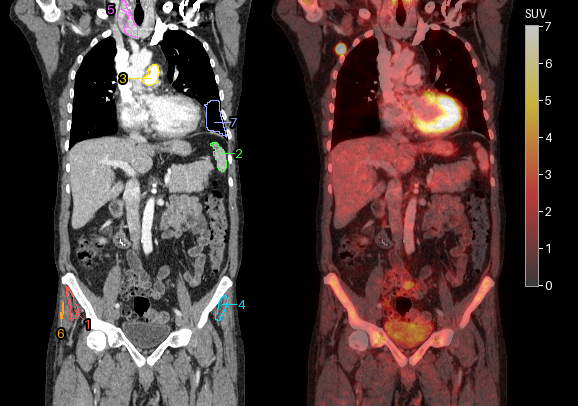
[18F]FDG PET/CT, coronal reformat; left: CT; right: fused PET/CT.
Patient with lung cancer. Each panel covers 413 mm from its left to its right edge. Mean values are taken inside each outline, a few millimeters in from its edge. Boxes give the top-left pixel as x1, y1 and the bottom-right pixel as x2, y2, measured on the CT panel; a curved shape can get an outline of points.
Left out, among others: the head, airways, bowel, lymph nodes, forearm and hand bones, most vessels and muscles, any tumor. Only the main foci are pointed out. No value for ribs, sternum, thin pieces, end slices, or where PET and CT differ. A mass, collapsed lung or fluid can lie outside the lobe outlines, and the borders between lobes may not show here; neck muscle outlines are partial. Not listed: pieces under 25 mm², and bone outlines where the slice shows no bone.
The plane lies in the middle of the trunk.
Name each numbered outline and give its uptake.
1: right gluteus minimus, SUVmean about 0.9
2: spleen, SUVmean about 2.0
3: pulmonary artery, SUVmean about 1.8
4: left gluteus minimus
5: right thyroid lobe, SUVmean about 1.1
6: right gluteus medius
7: left lower lobe, SUVmean about 0.4
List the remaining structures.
Urinary bladder: x1=122 y1=321 x2=169 y2=346; peak SUV 4.7 in this picture
Right kidney: x1=97 y1=237 x2=106 y2=242
Liver: x1=69 y1=136 x2=153 y2=228 and x1=163 y1=141 x2=171 y2=144; SUVmean about 1.9
Right lower lobe: x1=69 y1=102 x2=117 y2=148; SUVmean about 0.4
Right middle lobe: x1=73 y1=89 x2=114 y2=109; SUVmean about 0.6
Left upper lobe: x1=161 y1=29 x2=218 y2=103; SUVmean about 0.4
Right upper lobe: x1=74 y1=36 x2=115 y2=94; SUVmean about 0.5
Pancreas: x1=168 y1=160 x2=212 y2=191; SUVmean about 1.7
Stomach: x1=160 y1=139 x2=191 y2=155; SUVmean about 2.5
Left thyroid lobe: x1=138 y1=0 x2=153 y2=36; SUVmean about 1.2
Myocardium: outline 170,92 183,93 192,98 200,107 200,121 197,127 185,135 163,136 154,130 154,121 166,132 181,131 192,121 193,111 186,101 180,98 163,97 163,95; SUVmean about 4.5
Left atrium: x1=149 y1=98 x2=160 y2=116
Right atrium: x1=119 y1=95 x2=146 y2=130; SUVmean about 1.6
Left ventricle: x1=154 y1=98 x2=192 y2=131; SUVmean about 4.7
Aorta: x1=130 y1=50 x2=151 y2=86 and x1=142 y1=196 x2=153 y2=249 and x1=144 y1=95 x2=150 y2=99; SUVmean about 1.6
Left external iliac artery: x1=173 y1=308 x2=181 y2=314
Right iliac artery: x1=115 y1=302 x2=119 y2=307
Left external iliac or femoral vein: x1=175 y1=315 x2=181 y2=325
Right iliac vein: x1=113 y1=308 x2=119 y2=318
Inferior vena cava: x1=123 y1=179 x2=139 y2=249 and x1=129 y1=130 x2=145 y2=142; SUVmean about 1.6
Portal and splenic vein: x1=102 y1=160 x2=134 y2=174 and x1=165 y1=172 x2=169 y2=184
Left gluteus medius: x1=227 y1=311 x2=230 y2=318
Left iliopsoas: x1=177 y1=282 x2=217 y2=326 and x1=195 y1=337 x2=212 y2=365; SUVmean about 0.9
Right iliopsoas: x1=79 y1=265 x2=120 y2=321 and x1=77 y1=349 x2=94 y2=370; SUVmean about 0.9
Left acetabulum and pubic bone: outline 182,328 191,330 187,342 181,346 170,346 168,344 153,364 147,363 149,355 168,335; SUVmean about 2.9
Left ilium: outline 223,276 227,276 231,283 208,312 203,325 198,328 201,314 215,296 217,286; SUVmean about 3.3
Right ilium, acetabulum and pubic bone: outline 67,272 73,274 78,287 89,302 96,318 119,328 141,355 144,363 137,366 125,346 120,344 119,346 110,346 109,337 106,334 105,336 97,329 88,326 85,309 77,301 69,285 62,283 62,276; SUVmean about 3.0 outside the focus
Left clavicle: x1=163 y1=2 x2=171 y2=11
Right clavicle: x1=97 y1=8 x2=106 y2=18
Right femur: x1=87 y1=330 x2=105 y2=351; SUVmean about 1.0
Right humerus: x1=36 y1=0 x2=59 y2=21; SUVmean about 2.1
Right ribs: x1=102 y1=30 x2=110 y2=36 and x1=90 y1=39 x2=96 y2=45 and x1=77 y1=54 x2=81 y2=62 and x1=71 y1=71 x2=75 y2=78 and x1=70 y1=87 x2=73 y2=97 and x1=67 y1=102 x2=71 y2=112 and x1=67 y1=119 x2=70 y2=130 and x1=65 y1=140 x2=68 y2=150 and x1=66 y1=164 x2=69 y2=171 and x1=66 y1=184 x2=68 y2=191
Left ribs: x1=168 y1=24 x2=177 y2=28 and x1=186 y1=29 x2=193 y2=35 and x1=202 y1=41 x2=207 y2=49 and x1=210 y1=58 x2=214 y2=66 and x1=215 y1=74 x2=218 y2=82 and x1=219 y1=89 x2=222 y2=99 and x1=221 y1=109 x2=225 y2=118 and x1=226 y1=129 x2=230 y2=138 and x1=229 y1=154 x2=230 y2=163 and x1=229 y1=177 x2=231 y2=184
Increased uptake in or close to the urinary bladder lies at x1=131 y1=334 x2=134 y2=337, x1=146 y1=324 x2=152 y2=328 and x1=154 y1=336 x2=159 y2=339; highest among them: peak SUV 4.7 in this picture.
A focus of increased uptake lies in the chest, right of the midline, next to a right rib, at x1=72 y1=42 x2=84 y2=56; peak over SUV 7, where the scale ends. Focal uptake in the lower neck, near the midline, next to the left thyroid lobe, at x1=137 y1=0 x2=150 y2=5: peak SUV 4.6 in this picture. A focus of increased uptake lies in the lower neck, near the midline, next to the right thyroid lobe, at x1=127 y1=0 x2=135 y2=6; peak SUV 4.4 in this picture. A focus of increased uptake lies over the right hip bone around the acetabulum, at x1=115 y1=334 x2=120 y2=338; peak SUV 4.1 in this picture.